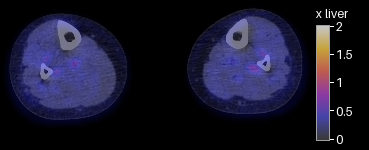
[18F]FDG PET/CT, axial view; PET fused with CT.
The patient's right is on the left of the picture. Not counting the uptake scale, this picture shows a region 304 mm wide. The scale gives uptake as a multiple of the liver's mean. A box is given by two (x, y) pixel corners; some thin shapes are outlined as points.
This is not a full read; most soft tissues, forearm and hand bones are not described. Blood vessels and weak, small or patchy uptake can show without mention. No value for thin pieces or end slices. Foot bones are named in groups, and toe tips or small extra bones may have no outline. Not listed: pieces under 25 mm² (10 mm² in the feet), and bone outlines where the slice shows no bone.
The slice passes through the lower legs.
Structures:
Left fibula: (257, 55)-(270, 70)
Right fibula: (40, 64)-(51, 79)
Left tibia: (226, 19)-(248, 49); mean uptake 0.1 times the liver's
Right tibia: (57, 20)-(81, 50); mean uptake 0.1 times the liver's